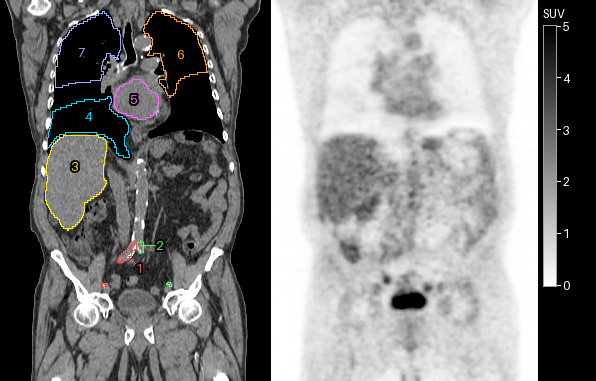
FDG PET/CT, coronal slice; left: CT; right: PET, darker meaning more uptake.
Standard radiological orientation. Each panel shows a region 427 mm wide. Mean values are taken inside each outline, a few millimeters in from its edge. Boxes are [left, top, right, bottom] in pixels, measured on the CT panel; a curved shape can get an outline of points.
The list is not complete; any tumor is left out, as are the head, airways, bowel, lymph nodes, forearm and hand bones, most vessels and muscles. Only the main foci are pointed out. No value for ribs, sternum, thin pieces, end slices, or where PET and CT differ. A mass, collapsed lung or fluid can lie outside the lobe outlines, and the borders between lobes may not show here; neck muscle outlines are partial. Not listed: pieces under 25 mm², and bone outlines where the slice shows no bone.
The plane lies in the middle of the trunk.
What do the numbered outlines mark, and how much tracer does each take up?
1: right iliac or femoral artery, SUVmean 2.3
2: left iliac or femoral artery
3: liver, SUVmean 2.6
4: right lower lobe, SUVmean 0.4
5: left atrium, SUVmean 1.9
6: left upper lobe, SUVmean 0.4
7: right upper lobe, SUVmean 0.4
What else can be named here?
Left adrenal gland: [153, 163, 162, 181]
Right adrenal gland: [108, 165, 112, 170]
Urinary bladder: [117, 289, 154, 312]; peak above SUV 5, the top of the scale
Left lower lobe: [149, 73, 223, 142]; SUVmean 0.3
Right middle lobe: [52, 81, 106, 110]; SUVmean 0.5
Pancreas: [165, 165, 181, 177]; SUVmean 1.6
Stomach: [149, 139, 173, 157]; SUVmean 2.5
Myocardium: [160, 107, 169, 117]
Aorta: [132, 160, 147, 241] and [135, 38, 150, 48]; SUVmean 2.3
Left external iliac or femoral vein: [165, 285, 170, 292]
Right iliac or femoral vein: [104, 287, 109, 292]
Inferior vena cava: [107, 171, 129, 241]; SUVmean 1.9
Portal and splenic vein: [163, 165, 166, 170]
Pulmonary artery: [102, 68, 124, 85] and [142, 60, 156, 70]; SUVmean 1.9
Left gluteus minimus: [208, 276, 216, 288] and [212, 259, 218, 269]
Right gluteus minimus: [54, 265, 63, 290]
Left iliopsoas: [173, 253, 209, 288] and [198, 308, 211, 337]; SUVmean 1.1
Right iliopsoas: [69, 255, 103, 292] and [66, 321, 77, 341]; SUVmean 1.1
Left hip bone around the acetabulum: outline 199,274 200,284 197,292 185,297 176,306 172,314 165,311 163,309 163,300 167,293 176,289 188,291 191,283 194,282; SUVmean 1.5
Left ilium: outline 214,246 215,248 221,250 221,252 213,259 209,269 205,269 208,261 210,260 210,251; SUVmean 1.4
Left pubic bone: [144, 325, 153, 342]; SUVmean 1.3
Right ilium and acetabulum: outline 54,250 60,251 68,271 84,287 87,293 105,293 107,295 113,309 106,316 99,309 97,311 89,303 83,303 78,299 74,283 65,275 59,263 51,256 51,251; SUVmean 1.3
Right pubic bone: [124, 327, 134, 344]; SUVmean 1.4
Right clavicle: [78, 0, 82, 1]
Left femur: [178, 298, 201, 322] and [213, 370, 228, 380]; SUVmean 0.8
Right femur: [74, 302, 98, 327] and [51, 375, 61, 380]; SUVmean 0.8
Right humerus: [28, 0, 50, 14]; SUVmean 1.1
Right ribs: [87, 11, 98, 16] and [69, 21, 76, 25] and [57, 38, 60, 46] and [53, 54, 56, 63] and [51, 71, 54, 78] and [49, 84, 53, 93] and [48, 98, 52, 108] and [45, 118, 49, 129] and [43, 141, 45, 149] and [41, 167, 44, 175]
Left ribs: [162, 9, 173, 14] and [182, 19, 192, 23] and [198, 32, 202, 38] and [203, 45, 207, 53] and [208, 60, 211, 68] and [210, 75, 214, 83] and [212, 90, 217, 100] and [217, 109, 221, 119] and [222, 131, 226, 140] and [230, 161, 232, 170]